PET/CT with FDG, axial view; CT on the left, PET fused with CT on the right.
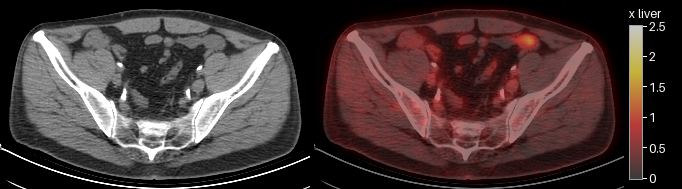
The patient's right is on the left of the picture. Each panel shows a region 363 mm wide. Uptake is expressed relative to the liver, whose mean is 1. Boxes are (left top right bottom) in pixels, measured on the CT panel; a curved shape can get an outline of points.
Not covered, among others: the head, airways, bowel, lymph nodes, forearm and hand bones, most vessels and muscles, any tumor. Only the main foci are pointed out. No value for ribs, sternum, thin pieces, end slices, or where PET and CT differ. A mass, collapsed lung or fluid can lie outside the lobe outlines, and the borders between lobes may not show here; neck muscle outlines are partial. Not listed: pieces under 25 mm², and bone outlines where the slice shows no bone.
The slice passes through the pelvis.
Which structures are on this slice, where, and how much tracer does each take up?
Structures:
Left iliac artery: (196 66 201 74)
Right iliac artery: (117 63 122 70)
Left iliac vein: (192 79 203 91)
Right iliac vein: (112 73 121 85)
Left deep back muscles: (159 152 177 163)
Right deep back muscles: (123 148 146 162); mean uptake 0.3 times the liver's
Left gluteus maximus: outline 267,125 273,125 275,130 261,142 199,160 188,159 192,152 221,137; mean uptake 0.2 times the liver's
Right gluteus maximus: outline 30,105 107,141 113,147 117,160 111,161 77,149 46,134 31,120 28,114; mean uptake 0.3 times the liver's
Left gluteus medius: (216 66 287 132); mean uptake 0.3 times the liver's
Right gluteus medius: outline 30,53 38,58 57,90 91,116 91,123 80,123 62,112 38,106 29,99 24,86 23,64 25,56; mean uptake 0.4 times the liver's
Left gluteus minimus: outline 273,55 278,63 264,85 246,102 233,106 233,101 254,83; mean uptake 0.3 times the liver's
Right gluteus minimus: outline 37,47 44,51 60,77 79,96 79,102 61,90 50,77 37,53
Left iliopsoas: (202 46 263 92); mean uptake 0.3 times the liver's
Right iliopsoas: (58 45 114 89); mean uptake 0.4 times the liver's
Left ilium: outline 271,42 277,46 277,51 269,57 251,86 225,107 209,131 196,142 194,125 202,102 236,85; mean uptake 0.4 times the liver's
Right ilium: outline 39,31 57,51 67,68 99,92 110,104 113,121 109,135 100,128 81,95 58,73 43,46 33,39; mean uptake 0.5 times the liver's
Sacrum: (112 102 201 159); mean uptake 0.3 times the liver's